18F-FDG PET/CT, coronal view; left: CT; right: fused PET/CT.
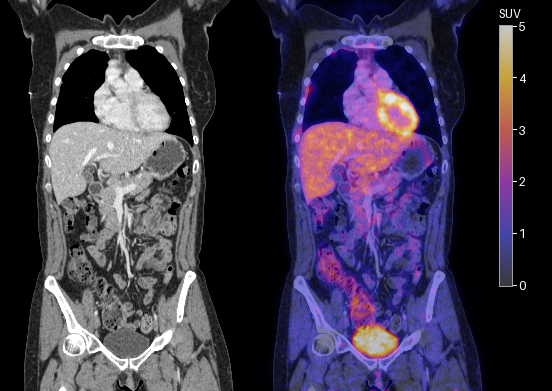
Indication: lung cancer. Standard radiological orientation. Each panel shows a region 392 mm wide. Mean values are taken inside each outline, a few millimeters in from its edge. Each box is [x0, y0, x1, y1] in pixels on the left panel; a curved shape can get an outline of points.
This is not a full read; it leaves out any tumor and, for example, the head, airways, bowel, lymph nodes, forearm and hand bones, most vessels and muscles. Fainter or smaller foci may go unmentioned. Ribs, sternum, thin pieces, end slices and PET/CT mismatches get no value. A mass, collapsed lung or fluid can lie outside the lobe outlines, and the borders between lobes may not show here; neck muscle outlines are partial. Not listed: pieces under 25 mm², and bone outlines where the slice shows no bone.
The plane lies in the front part of the trunk.
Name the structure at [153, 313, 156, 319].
Left external iliac artery.
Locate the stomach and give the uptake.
At [145, 136, 184, 178]; SUVmean about 1.1, well below the liver.
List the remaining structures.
Left gluteus medius: [191, 286, 206, 326]; SUVmean about 0.8
Left ventricle: [140, 97, 164, 128]; SUVmean about 3.2, similar to the liver
Myocardium: [128, 89, 169, 132]; SUVmean about 4.3, above the liver
Urinary bladder: [104, 328, 148, 356]; peak over SUV 5, where the scale ends
Right ribs: [76, 48, 82, 54] and [64, 63, 68, 69] and [55, 78, 59, 84] and [51, 97, 54, 103] and [48, 114, 52, 122] and [46, 134, 49, 140] and [45, 155, 49, 165]
Pancreas: outline 141,170 150,171 152,175 150,182 136,194 130,194 130,191 137,186 134,182 122,186 114,182 115,197 112,201 114,212 113,214 102,215 98,207 99,200 101,190 107,185 108,181 136,176; SUVmean about 1.9, below the liver
Right upper lobe: [62, 49, 107, 84]; SUVmean about 0.6, well below the liver
Left iliopsoas: [158, 282, 182, 329] and [174, 342, 192, 362]; SUVmean about 0.9
Right external iliac vein: [93, 315, 99, 326]
Left upper lobe: [126, 46, 185, 118]; SUVmean about 0.5, well below the liver
Liver: [49, 121, 168, 202]; SUVmean about 2.8
Left ribs: [140, 38, 143, 43] and [156, 46, 162, 52] and [171, 63, 176, 68] and [180, 76, 183, 85] and [184, 97, 188, 103] and [190, 117, 193, 124] and [194, 136, 197, 142] and [193, 160, 197, 171]
Sternum: [102, 34, 134, 47]
Gallbladder: [83, 171, 91, 180]
Right femur: [63, 333, 84, 355] and [59, 385, 65, 390]; SUVmean about 0.4
Aorta: [105, 59, 125, 93]; SUVmean about 1.7, below the liver
Right iliopsoas: [62, 291, 92, 329] and [65, 361, 75, 377]; SUVmean about 0.8
Left external iliac or femoral vein: [153, 319, 157, 330]
Left lower lobe: [165, 111, 192, 143]; SUVmean about 0.4, well below the liver
Right ilium, acetabulum and pubic bone: outline 49,275 54,278 56,286 70,308 75,321 97,338 115,357 126,359 126,367 119,369 101,350 88,352 86,340 84,339 83,341 81,337 69,332 57,297 44,286 44,282; SUVmean about 1.0
Right ventricle: [110, 96, 139, 131]; SUVmean about 2.0, below the liver
Right gluteus medius: [39, 297, 51, 345]; SUVmean about 0.9
Main pulmonary artery: [124, 68, 142, 90]; SUVmean about 1.7, below the liver
Right external iliac artery: [94, 310, 97, 315]
Right middle lobe: [53, 83, 100, 129]; SUVmean about 0.5, well below the liver
Left gluteus minimus: [185, 288, 197, 327]; SUVmean about 0.9
Right gluteus minimus: [50, 293, 61, 334]; SUVmean about 1.0
Left acetabulum and pubic bone: outline 168,329 171,329 170,339 162,348 153,350 136,369 130,367 130,358 140,355 151,345 154,338; SUVmean about 1.1
Left ilium: outline 188,270 195,273 195,277 187,287 182,306 181,321 177,322 177,304 182,294 185,273; SUVmean about 1.0
Portal and splenic vein: [114, 183, 136, 194] and [91, 153, 110, 163] and [82, 160, 87, 165]
Right atrium: [93, 82, 115, 122]; SUVmean about 1.7, below the liver